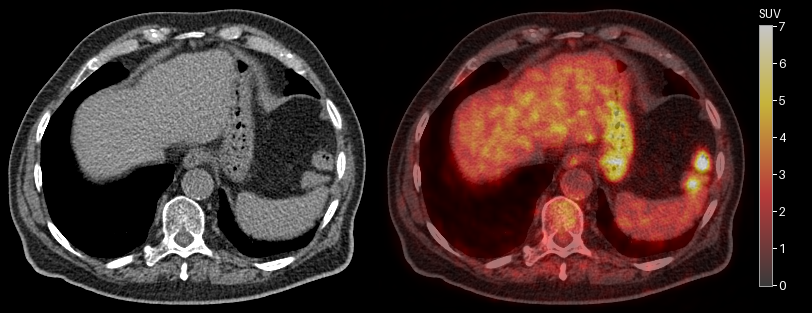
[18F]FDG PET/CT, axial slice; left: CT; right: fused PET/CT.
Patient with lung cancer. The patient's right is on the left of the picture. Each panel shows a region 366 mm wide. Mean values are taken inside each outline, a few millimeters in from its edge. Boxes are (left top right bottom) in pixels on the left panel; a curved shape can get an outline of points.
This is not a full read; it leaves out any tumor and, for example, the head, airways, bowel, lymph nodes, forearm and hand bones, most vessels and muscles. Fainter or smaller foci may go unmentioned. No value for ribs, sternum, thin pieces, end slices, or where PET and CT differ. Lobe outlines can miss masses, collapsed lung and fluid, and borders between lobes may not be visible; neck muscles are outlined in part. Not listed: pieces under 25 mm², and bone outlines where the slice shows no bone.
Lower chest and upper abdomen.
| Structure | Location | Uptake |
|---|---|---|
| liver | (73 51 235 178) | SUVmean 3.1 |
| left lower lobe | outline 221,192 233,221 248,237 284,242 297,239 313,229 314,233 306,244 294,250 277,255 245,255 219,225 | SUVmean 1.0, well below the liver |
| right lower lobe | (41 100 172 256) | SUVmean 0.6, well below the liver |
| right middle lobe | (65 63 127 101) | - |
| left upper lobe | (285 71 317 94) | - |
| spleen | (234 186 327 238) | SUVmean 2.4, below the liver |
| stomach | (218 58 253 181) | SUVmean 5.1, above the liver |
| aorta | (181 168 213 199) | SUVmean 1.8, below the liver |
| inferior vena cava | (138 146 164 162) | SUVmean 1.5, below the liver |
| left deep back muscles | (190 257 247 282) | SUVmean 1.4 |
| right deep back muscles | (127 259 178 279) | SUVmean 1.7 |
| sternum | (188 32 200 36) | - |
| vertebrae (parts of two levels) | (147 197 218 265) and (181 262 186 279) | SUVmean 2.9 |
| right ribs | (71 58 96 88) and (36 114 49 141) and (34 165 41 191) and (48 223 81 256) and (144 246 150 255) and (108 256 133 267) | - |
| left ribs | (327 100 340 128) and (338 152 344 179) and (321 202 337 228) and (254 259 292 270) | - |
A focus of increased uptake lies in the lower chest or upper abdomen, left of the midline, at (316 152 329 172); peak above SUV 7, the top of the scale.
Further areas of uptake in the abdomen or pelvis: (308 178 320 191); peak above SUV 7, the top of the scale.